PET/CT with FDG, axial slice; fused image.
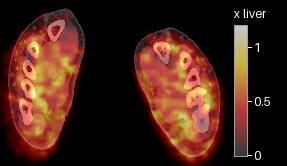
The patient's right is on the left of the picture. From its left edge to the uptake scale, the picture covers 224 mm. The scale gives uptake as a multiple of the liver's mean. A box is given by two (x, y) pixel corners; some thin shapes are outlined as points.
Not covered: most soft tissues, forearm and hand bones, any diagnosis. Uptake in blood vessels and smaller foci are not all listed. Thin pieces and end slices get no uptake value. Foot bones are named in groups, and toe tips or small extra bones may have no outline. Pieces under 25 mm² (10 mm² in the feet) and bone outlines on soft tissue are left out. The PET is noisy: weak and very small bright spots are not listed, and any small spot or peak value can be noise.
The slice passes through the ankles or feet.
| Structure | Location | Uptake |
|---|---|---|
| left metatarsals | (179, 50)-(208, 132) and (153, 41)-(170, 64) | about 0.4 x liver |
| right metatarsals | (19, 39)-(38, 124) and (47, 18)-(66, 41) | about 0.5 x liver |